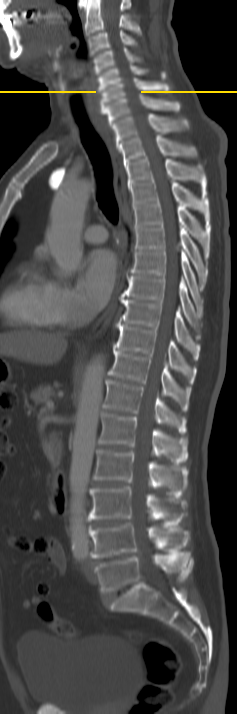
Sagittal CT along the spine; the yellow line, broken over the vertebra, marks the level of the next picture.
The slice is at C6.
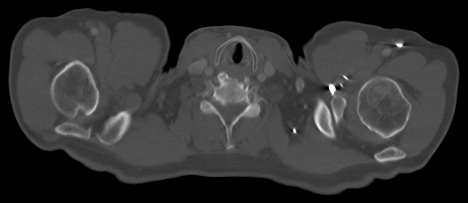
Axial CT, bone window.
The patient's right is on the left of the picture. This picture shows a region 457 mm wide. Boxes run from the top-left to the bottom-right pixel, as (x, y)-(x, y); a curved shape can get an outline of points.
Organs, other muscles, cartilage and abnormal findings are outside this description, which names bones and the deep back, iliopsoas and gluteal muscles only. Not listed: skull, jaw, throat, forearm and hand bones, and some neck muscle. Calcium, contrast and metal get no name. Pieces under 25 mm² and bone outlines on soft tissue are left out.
C6: (199, 73)-(263, 104) and outline (201, 108) (218, 111) (227, 127) (242, 111) (258, 113) (254, 117) (242, 115) (232, 125) (229, 133) (229, 143) (232, 147) (227, 149) (226, 127) (218, 114) (204, 112). Part of C7: (244, 102)-(260, 112) and (201, 101)-(217, 110). Left clavicle: (314, 98)-(337, 139). Right clavicle: (98, 111)-(131, 144). Left humerus: (356, 77)-(410, 138). Right humerus at (50, 59)-(98, 119). The left scapula is at (330, 94)-(345, 130) and (375, 146)-(404, 162). Right scapula at (55, 118)-(90, 138). The left paraspinal muscles (part) are at (236, 121)-(265, 149). Right paraspinal muscles (part): (193, 116)-(220, 146).